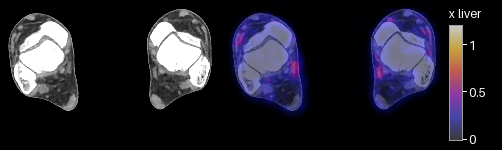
[18F]FDG PET/CT, transverse slice; left: CT; right: fused PET/CT.
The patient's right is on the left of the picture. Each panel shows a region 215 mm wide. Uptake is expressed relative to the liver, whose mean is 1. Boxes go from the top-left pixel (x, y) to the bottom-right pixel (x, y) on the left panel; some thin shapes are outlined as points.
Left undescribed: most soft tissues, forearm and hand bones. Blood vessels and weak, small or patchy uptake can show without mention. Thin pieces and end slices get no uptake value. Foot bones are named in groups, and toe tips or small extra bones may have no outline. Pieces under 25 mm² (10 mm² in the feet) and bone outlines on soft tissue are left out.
Ankle or foot level.
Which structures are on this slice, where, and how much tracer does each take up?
Left fibula, (189, 57) to (209, 86), mean uptake 0.1 times the liver's. The right fibula is at (13, 61) to (37, 92), mean uptake 0.1 times the liver's. Left tibia outline (164, 21) (197, 37) (201, 49) (178, 33) (170, 33) (160, 46) (156, 46) (152, 40) (153, 30): mean uptake 0.1 times the liver's. The right tibia is at (20, 21) to (66, 52), mean uptake 0.1 times the liver's. Left tarsal bones (158, 34) to (201, 72): mean uptake 0.1 times the liver's. Right tarsal bones, (20, 38) to (62, 76), mean uptake 0.1 times the liver's.